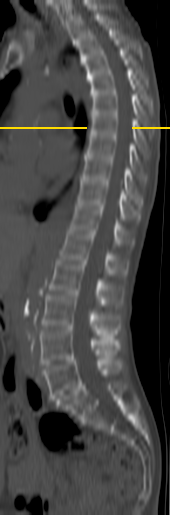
Sagittal CT along the spine; the yellow line, broken over the vertebra, marks the level of the next picture.
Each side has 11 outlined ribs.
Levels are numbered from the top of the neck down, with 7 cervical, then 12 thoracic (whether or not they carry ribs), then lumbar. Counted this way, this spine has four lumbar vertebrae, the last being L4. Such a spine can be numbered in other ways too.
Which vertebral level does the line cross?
The slice is at T7.
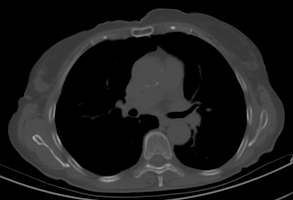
Transverse CT slice, bone window.
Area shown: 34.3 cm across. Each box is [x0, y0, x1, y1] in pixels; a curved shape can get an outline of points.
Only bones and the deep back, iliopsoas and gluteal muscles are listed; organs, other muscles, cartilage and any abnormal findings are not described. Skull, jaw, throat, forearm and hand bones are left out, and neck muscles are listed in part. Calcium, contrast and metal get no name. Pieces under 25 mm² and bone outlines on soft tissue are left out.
On this slice:
- Part of T6: [158, 175, 161, 185]
- T7: [144, 132, 171, 159] and [134, 164, 183, 176]
- Left rib 4: [236, 74, 246, 91]
- Left rib 5: [247, 107, 251, 124]
- Left rib 6: [236, 139, 246, 160]
- Left rib 7: [199, 170, 219, 174]
- Right rib 3: [60, 51, 83, 86]
- Right rib 4: [49, 105, 54, 122]
- Right rib 5: [53, 134, 61, 150]
- Right rib 6: [69, 158, 84, 174]
- Right rib 7: [100, 176, 119, 181]
- Sternum: [131, 26, 153, 36]
- Left scapula: [248, 110, 267, 146]
- Right scapula: [32, 134, 69, 167]
- Left paraspinal muscles: [164, 173, 189, 185]
- Right paraspinal muscles: [128, 173, 156, 186]